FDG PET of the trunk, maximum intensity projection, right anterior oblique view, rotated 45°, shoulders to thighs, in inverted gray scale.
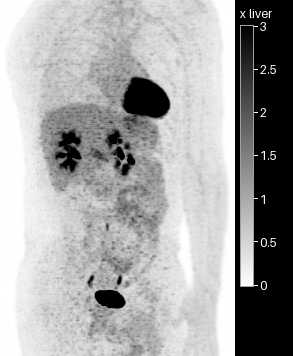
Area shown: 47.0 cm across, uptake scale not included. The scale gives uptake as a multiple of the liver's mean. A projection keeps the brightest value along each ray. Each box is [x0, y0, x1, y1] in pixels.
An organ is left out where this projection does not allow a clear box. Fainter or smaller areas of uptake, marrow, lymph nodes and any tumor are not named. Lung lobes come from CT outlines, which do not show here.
From top to bottom:
- Heart: [95, 62, 171, 119]; peak over 3 x liver, where the scale ends
- Right kidney: [47, 116, 91, 181]; peak over 3 x liver, where the scale ends
- Left kidney: [100, 118, 141, 184]; peak over 3 x liver, where the scale ends
- Urinary bladder: [92, 285, 128, 309]; peak over 3 x liver, where the scale ends
Further increased uptake at [86, 275, 94, 287] and [116, 275, 121, 285] (highest among them: peak over 3 x liver, where the scale ends) lies outside the named organs, though on this projection it may overlap them. There is also increased uptake at [92, 149, 103, 159] on this projection (peak uptake 2.5 times the liver's mean).